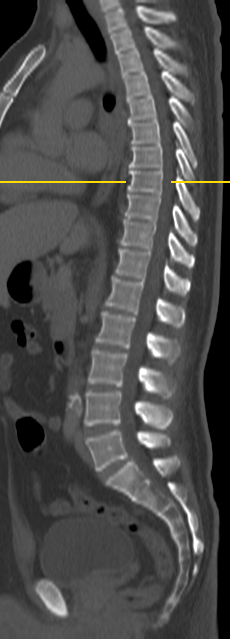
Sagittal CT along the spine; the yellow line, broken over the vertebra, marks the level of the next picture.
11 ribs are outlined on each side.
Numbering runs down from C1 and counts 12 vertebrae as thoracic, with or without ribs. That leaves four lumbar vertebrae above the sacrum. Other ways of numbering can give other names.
The line runs through the body of T8.
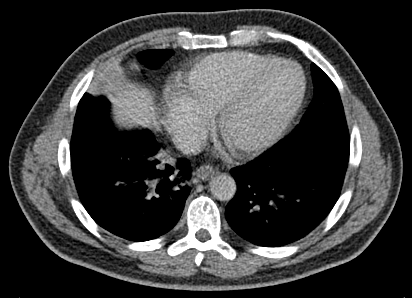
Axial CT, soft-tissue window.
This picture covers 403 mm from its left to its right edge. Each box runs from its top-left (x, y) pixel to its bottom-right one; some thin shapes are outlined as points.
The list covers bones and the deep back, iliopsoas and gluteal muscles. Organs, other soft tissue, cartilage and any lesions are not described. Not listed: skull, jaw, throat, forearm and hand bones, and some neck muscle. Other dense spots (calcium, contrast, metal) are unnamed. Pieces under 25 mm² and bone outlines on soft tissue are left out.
On this slice:
- Part of T7: (196, 252) to (203, 264)
- T8: (168, 197) to (235, 258)
- Left rib 5: outline (285, 37) (308, 40) (310, 47) (335, 71) (343, 86) (341, 90) (298, 45)
- Left rib 6: (350, 128) to (360, 165)
- Left rib 7: outline (347, 192) (349, 192) (349, 199) (346, 207) (336, 221) (325, 230) (328, 215) (336, 205) (337, 200)
- Left rib 8: (251, 247) to (295, 256)
- Right rib 5: (70, 72) to (92, 107)
- Right rib 6: (59, 140) to (69, 176)
- Right rib 7: outline (73, 202) (78, 203) (93, 220) (99, 238) (80, 221) (74, 210)
- Right rib 8: (130, 239) to (163, 250)
- Sternum: (190, 35) to (226, 48)
- Left paraspinal muscles: (205, 252) to (255, 274)
- Right paraspinal muscles: (150, 251) to (193, 271)